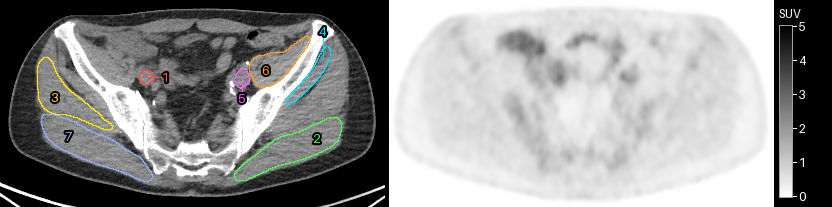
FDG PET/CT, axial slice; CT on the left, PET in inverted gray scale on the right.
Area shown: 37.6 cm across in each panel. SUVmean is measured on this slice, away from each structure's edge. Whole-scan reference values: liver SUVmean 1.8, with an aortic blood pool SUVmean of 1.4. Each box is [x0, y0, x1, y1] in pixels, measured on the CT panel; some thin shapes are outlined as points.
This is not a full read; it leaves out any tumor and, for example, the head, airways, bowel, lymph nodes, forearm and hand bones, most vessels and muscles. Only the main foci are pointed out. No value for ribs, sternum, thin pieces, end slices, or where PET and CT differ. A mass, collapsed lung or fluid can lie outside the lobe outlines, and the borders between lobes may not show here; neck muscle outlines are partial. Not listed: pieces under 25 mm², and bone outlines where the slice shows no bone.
Pelvic level.
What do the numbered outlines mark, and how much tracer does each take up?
1: right iliac vein
2: left gluteus maximus, SUVmean 0.6
3: right gluteus medius, SUVmean 0.7
4: left gluteus minimus, SUVmean 0.8
5: left iliac vein, SUVmean 1.7, similar to the liver
6: left iliopsoas, SUVmean 0.6
7: right gluteus maximus, SUVmean 0.6
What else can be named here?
Left iliac artery: [241, 62, 248, 68]
Right iliac artery: [136, 67, 142, 74]
Left gluteus medius: outline 336,51 342,54 346,68 341,103 318,119 277,130 292,107 324,76; SUVmean 0.7
Right gluteus minimus: outline 57,42 63,47 72,68 103,101 104,110 63,76 56,59; SUVmean 0.8
Right iliopsoas: [81, 42, 133, 85]; SUVmean 0.7
Left ilium: outline 315,21 325,23 332,29 332,35 323,42 311,68 283,99 270,123 243,151 243,122 249,101 258,91 281,80 295,65 313,37; SUVmean 1.0
Right ilium: outline 67,22 72,23 72,34 92,67 111,84 134,93 142,123 140,148 118,125 103,97 81,76 66,45 55,35 55,29; SUVmean 1.1
Sacrum: outline 137,96 148,109 155,143 168,152 175,151 181,143 202,141 210,152 221,152 232,142 239,109 246,102 240,153 234,166 227,173 210,167 205,174 178,175 172,159 163,171 156,173 144,153 144,122; SUVmean 1.1